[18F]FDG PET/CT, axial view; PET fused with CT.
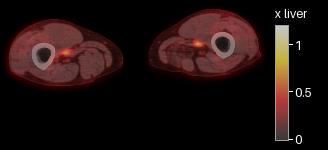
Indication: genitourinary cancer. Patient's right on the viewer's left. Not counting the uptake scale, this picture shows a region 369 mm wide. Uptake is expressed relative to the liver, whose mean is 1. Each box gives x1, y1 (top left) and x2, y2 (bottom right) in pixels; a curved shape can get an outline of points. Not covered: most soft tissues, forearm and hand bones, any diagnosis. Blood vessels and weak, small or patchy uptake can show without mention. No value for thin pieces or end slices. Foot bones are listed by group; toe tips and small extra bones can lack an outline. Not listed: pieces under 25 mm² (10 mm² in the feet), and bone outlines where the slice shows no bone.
Thigh level.
[{"structure": "left femur", "location": "x1=211 y1=32 x2=234 y2=58", "uptake": "about 0.1 x liver"}, {"structure": "right femur", "location": "x1=32 y1=43 x2=54 y2=69", "uptake": "about 0.1 x liver"}]